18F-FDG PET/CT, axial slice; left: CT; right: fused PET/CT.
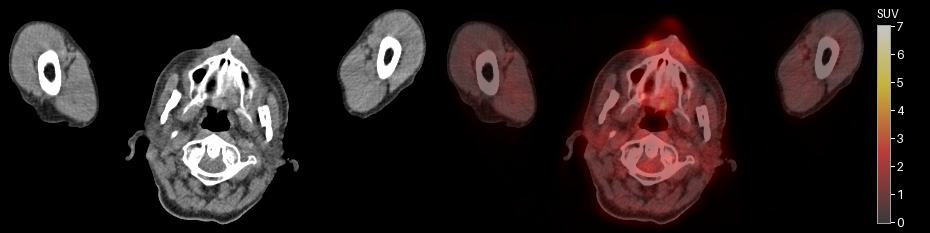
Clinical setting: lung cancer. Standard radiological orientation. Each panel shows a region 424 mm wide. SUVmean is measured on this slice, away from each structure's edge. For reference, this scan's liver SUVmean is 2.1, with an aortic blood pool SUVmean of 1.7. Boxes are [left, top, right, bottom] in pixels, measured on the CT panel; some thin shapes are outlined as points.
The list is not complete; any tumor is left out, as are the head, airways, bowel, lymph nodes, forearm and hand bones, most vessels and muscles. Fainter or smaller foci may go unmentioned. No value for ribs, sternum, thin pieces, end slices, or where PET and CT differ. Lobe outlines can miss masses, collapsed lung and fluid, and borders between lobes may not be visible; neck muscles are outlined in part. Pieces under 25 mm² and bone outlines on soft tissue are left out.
Level of the upper cervical spine.
On this slice:
Left humerus: [377, 35, 400, 78]; SUVmean about 0.4
Right humerus: [38, 49, 60, 95]; SUVmean about 0.4
Cervical vertebrae (parts of two levels): [183, 135, 256, 184] and [208, 144, 219, 157]; SUVmean about 1.5
A focus of increased uptake lies at the level of the upper neck, over 4 cm in front of the spine, near the midline, at [208, 40, 218, 48]; peak SUV 3.4 in this picture.